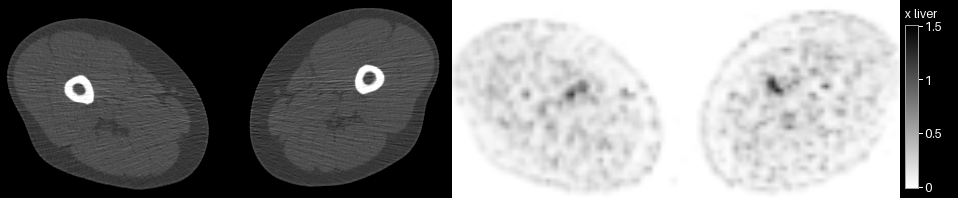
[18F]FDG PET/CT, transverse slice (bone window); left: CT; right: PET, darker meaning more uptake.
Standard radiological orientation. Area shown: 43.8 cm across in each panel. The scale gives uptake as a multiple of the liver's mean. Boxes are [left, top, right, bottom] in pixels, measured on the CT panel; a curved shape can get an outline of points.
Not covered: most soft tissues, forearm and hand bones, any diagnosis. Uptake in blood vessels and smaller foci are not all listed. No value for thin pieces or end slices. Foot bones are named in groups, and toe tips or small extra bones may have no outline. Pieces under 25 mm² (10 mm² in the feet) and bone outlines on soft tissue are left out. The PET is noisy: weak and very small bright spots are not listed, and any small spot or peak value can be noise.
Thighs.
Left femur [354, 64, 385, 94]: mean uptake 0.3 times the liver's. The right femur is at [63, 74, 94, 104], mean uptake 0.2 times the liver's.